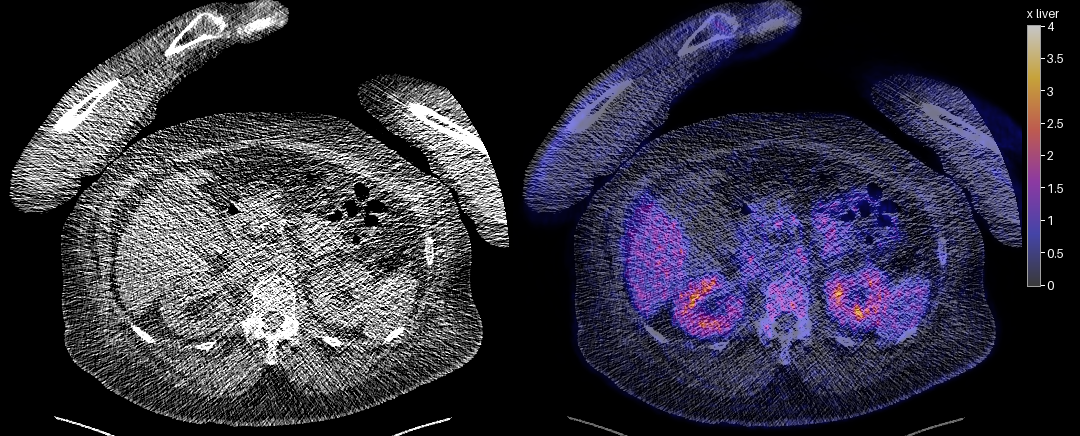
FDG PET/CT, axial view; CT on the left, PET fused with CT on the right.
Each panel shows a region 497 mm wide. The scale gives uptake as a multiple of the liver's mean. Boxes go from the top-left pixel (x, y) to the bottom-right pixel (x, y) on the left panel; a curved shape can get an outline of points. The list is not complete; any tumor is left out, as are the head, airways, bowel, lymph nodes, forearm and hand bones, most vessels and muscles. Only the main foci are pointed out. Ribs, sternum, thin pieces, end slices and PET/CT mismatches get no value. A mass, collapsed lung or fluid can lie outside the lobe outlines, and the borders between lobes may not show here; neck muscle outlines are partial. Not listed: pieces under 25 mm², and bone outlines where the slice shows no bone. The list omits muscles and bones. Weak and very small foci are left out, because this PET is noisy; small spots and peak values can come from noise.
Abdomen.
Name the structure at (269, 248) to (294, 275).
Aorta, mean uptake 0.8 times the liver's.
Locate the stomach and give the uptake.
At (241, 190) to (281, 209); mean uptake 0.3 times the liver's.
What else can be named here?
Inferior vena cava: (232, 247) to (255, 272); mean uptake 0.7 times the liver's
Pancreas: (244, 204) to (281, 236); mean uptake 0.8 times the liver's
Spleen: (361, 270) to (417, 339); mean uptake 1.0 times the liver's
Liver: (115, 170) to (215, 318); mean uptake on this slice 0.9 times the whole liver's mean
Gallbladder: (178, 193) to (223, 252); mean uptake 0.2 times the liver's
Left kidney: (309, 267) to (369, 328); mean uptake 1.5 times the liver's
Right kidney: (160, 276) to (231, 338); mean uptake 1.7 times the liver's
On PET there is increased uptake at (321, 284) to (329, 303) and (341, 305) to (351, 319), in or next to the left kidney (highest among them: peak uptake 3.1 times the liver's mean). On PET there is increased uptake at (176, 289) to (186, 307), (186, 320) to (206, 329) and (188, 279) to (201, 293), in or next to the right kidney (highest among them: peak uptake 3.0 times the liver's mean).